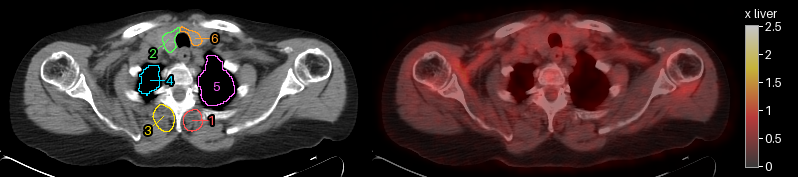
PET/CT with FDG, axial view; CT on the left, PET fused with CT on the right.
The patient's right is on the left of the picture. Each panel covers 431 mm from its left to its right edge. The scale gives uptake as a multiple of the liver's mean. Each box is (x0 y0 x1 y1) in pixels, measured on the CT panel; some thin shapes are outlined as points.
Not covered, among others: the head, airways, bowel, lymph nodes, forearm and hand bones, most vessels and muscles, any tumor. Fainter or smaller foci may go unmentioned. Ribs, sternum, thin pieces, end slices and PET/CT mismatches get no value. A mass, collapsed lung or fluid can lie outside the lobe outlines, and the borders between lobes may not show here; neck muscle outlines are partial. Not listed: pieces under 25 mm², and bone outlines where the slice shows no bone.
The slice passes through the thoracic inlet.
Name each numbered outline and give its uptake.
1: left deep back muscles, mean uptake 0.4 times the liver's
2: right thyroid lobe
3: right deep back muscles, mean uptake 0.4 times the liver's
4: right upper lobe
5: left upper lobe, mean uptake 0.3 times the liver's
6: left thyroid lobe
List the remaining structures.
Left clavicle: (202 21 238 31)
Right clavicle: (124 23 153 37)
Left humerus: (294 48 331 84); mean uptake 0.3 times the liver's
Right humerus: (41 51 78 90); mean uptake 0.3 times the liver's
Left scapula: outline 289,69 303,87 292,94 281,96 264,118 229,132 230,128 238,124 257,119 271,107; mean uptake 0.3 times the liver's
Right scapula: outline 81,74 90,89 96,108 118,129 102,119 85,99 67,92 and (130 134 139 139); mean uptake 0.5 times the liver's
Vertebrae (parts of two levels): (166 67 192 85) and outline 185,87 190,89 195,100 180,116 178,131 174,111 156,100 170,88 172,98 181,102 186,96; mean uptake 0.7 times the liver's
Right ribs: (129 66 141 76) and (152 86 162 96) and (127 92 140 100)
Left ribs: (224 61 236 72) and (193 86 197 91) and (237 86 246 96) and outline 194,99 198,99 207,110 213,112 215,110 231,110 233,112 224,119 210,117 197,110